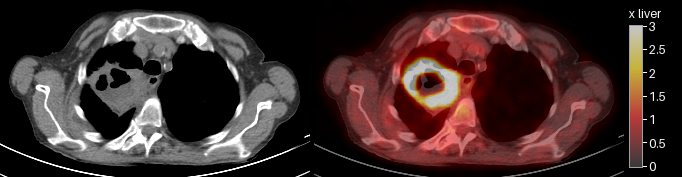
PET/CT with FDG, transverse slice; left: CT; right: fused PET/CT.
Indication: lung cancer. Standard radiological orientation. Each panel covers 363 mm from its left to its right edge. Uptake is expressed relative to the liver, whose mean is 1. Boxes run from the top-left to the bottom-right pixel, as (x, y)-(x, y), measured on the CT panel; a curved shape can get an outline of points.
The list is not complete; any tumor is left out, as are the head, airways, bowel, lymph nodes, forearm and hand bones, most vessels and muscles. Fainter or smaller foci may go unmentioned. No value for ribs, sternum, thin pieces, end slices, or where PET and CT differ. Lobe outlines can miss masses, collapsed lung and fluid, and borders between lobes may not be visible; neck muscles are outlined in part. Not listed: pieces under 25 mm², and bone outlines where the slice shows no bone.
The slice passes through the chest.
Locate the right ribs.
At (104, 35)-(116, 46) and (78, 66)-(85, 84) and (75, 106)-(83, 118) and (109, 124)-(133, 148) and (86, 133)-(99, 141).
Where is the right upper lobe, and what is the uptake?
Outline (84, 84) (87, 84) (93, 95) (105, 106) (110, 107) (110, 116) (115, 121) (123, 121) (128, 116) (128, 111) (132, 111) (129, 119) (111, 125) (104, 132) (98, 132) (82, 108) (80, 96) and (113, 42)-(142, 68) and (87, 47)-(108, 76) and (113, 74)-(125, 81); mean uptake 0.5 times the liver's.
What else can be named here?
Left deep back muscles: (152, 140)-(172, 155)
Sternum: (134, 14)-(184, 33)
Left upper lobe: (159, 44)-(237, 141); mean uptake 0.2 times the liver's
Right scapula: outline (39, 84) (49, 88) (46, 105) (61, 129) (69, 137) (81, 139) (85, 143) (84, 147) (70, 140) (56, 143) (49, 141) (56, 134) (57, 127) (45, 107) (45, 94) (36, 87)
Vertebrae (parts of two levels): (136, 101)-(160, 127) and (122, 129)-(143, 150) and (151, 133)-(159, 137) and (142, 135)-(160, 155); mean uptake 1.4 times the liver's
Left scapula: outline (263, 101) (270, 101) (270, 107) (261, 109) (256, 122) (241, 136) (241, 142) (249, 152) (246, 156) (241, 156) (233, 144) (215, 147) (205, 153) (214, 143) (225, 142) (250, 125) (255, 118) (257, 105)
Right lower lobe: (102, 120)-(128, 137)
Left ribs: (198, 42)-(212, 51) and (228, 62)-(238, 81) and (235, 104)-(241, 116) and (208, 132)-(226, 143)
Right deep back muscles: (122, 144)-(144, 155)
Increased uptake in the chest, right of the midline, next to the right upper lobe covers (88, 57)-(147, 109) (peak above 3 times the liver's mean, the top of the scale).